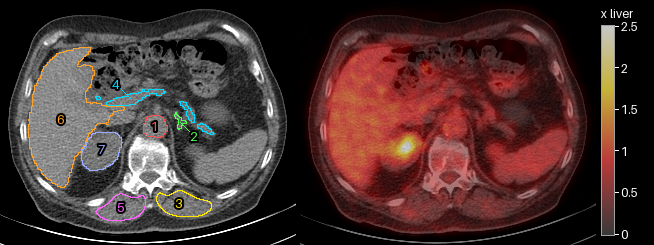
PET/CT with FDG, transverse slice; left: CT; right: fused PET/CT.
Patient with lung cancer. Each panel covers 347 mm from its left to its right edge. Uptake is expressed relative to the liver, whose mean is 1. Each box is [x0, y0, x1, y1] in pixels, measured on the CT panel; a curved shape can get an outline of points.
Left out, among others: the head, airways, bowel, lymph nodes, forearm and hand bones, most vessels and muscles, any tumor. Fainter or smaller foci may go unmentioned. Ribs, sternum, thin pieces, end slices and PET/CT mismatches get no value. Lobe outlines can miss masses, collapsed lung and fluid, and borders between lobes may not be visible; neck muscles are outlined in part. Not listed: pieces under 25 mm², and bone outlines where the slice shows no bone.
Abdominal level.
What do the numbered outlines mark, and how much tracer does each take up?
1: aorta, mean uptake 0.9 times the liver's
2: left adrenal gland
3: left deep back muscles, mean uptake 0.4 times the liver's
4: portal and splenic vein
5: right deep back muscles, mean uptake 0.5 times the liver's
6: liver, here 1.0 times the whole liver's mean
7: right kidney, mean uptake 1.5 times the liver's
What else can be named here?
Left kidney: [186, 144, 197, 152]
Pancreas: [136, 79, 161, 92] and [189, 106, 194, 113]
Spleen: [195, 129, 267, 183]; mean uptake 0.8 times the liver's
Inferior vena cava: [107, 110, 135, 124]; mean uptake 0.7 times the liver's
Vertebra: [128, 143, 172, 194]; mean uptake 0.7 times the liver's
Right ribs: [25, 80, 30, 97] and [20, 123, 25, 140] and [123, 176, 127, 183] and [38, 178, 54, 191] and [88, 199, 103, 205]
Left ribs: [254, 62, 263, 82] and [268, 100, 272, 117] and [262, 150, 271, 167] and [169, 172, 182, 183] and [217, 189, 235, 198]
Increased uptake in or close to the right kidney lies at [100, 141, 111, 152]; peak above 2.5 times the liver's mean, the top of the scale.